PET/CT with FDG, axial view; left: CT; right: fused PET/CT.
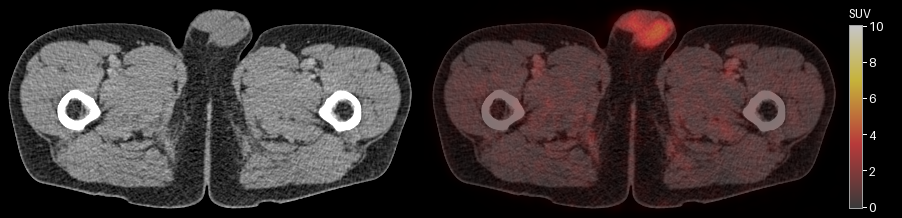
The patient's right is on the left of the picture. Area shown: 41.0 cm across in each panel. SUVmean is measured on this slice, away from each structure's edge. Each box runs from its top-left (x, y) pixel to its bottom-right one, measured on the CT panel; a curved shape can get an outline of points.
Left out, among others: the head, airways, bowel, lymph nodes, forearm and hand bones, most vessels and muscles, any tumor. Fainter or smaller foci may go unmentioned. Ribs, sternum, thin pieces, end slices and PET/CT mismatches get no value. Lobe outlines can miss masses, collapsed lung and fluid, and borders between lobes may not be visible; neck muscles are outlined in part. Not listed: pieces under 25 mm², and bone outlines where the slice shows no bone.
Upper thighs.
The left gluteus maximus is at (245, 138) to (355, 187), SUVmean about 0.7. Right gluteus maximus, (59, 140) to (164, 184), SUVmean about 0.7. Left femur (318, 90) to (361, 131): SUVmean about 0.5. Right femur, (58, 90) to (100, 130), SUVmean about 0.7.
A focus of increased uptake lies in the region below the hip bones, left of the midline, at (223, 24) to (241, 38); peak SUV 4.5 in this picture.